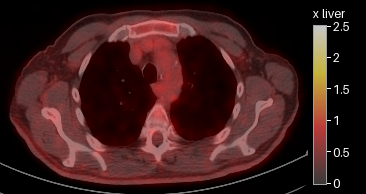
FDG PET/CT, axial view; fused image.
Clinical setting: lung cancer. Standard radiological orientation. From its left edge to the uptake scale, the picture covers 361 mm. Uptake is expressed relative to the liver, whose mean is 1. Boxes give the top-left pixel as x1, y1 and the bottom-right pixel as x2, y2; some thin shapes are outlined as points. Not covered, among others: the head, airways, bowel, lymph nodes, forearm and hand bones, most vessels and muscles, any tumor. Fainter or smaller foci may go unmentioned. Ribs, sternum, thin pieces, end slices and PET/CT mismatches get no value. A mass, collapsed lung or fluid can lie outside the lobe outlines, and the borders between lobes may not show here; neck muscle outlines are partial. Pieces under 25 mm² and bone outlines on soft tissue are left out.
Thoracic level.
[{"structure": "left upper lobe", "location": "x1=171 y1=38 x2=235 y2=139", "uptake": "mean uptake 0.2 times the liver's"}, {"structure": "right upper lobe", "location": "x1=80 y1=43 x2=154 y2=144", "uptake": "mean uptake 0.2 times the liver's"}, {"structure": "aorta", "location": "x1=157 y1=53 x2=181 y2=99", "uptake": "mean uptake 0.7 times the liver's"}, {"structure": "left deep back muscles", "location": "x1=163 y1=150 x2=185 y2=164", "uptake": "mean uptake 0.4 times the liver's"}, {"structure": "right deep back muscles", "location": "x1=129 y1=152 x2=153 y2=166", "uptake": "mean uptake 0.4 times the liver's"}, {"structure": "left scapula", "location": "outline 268,99 272,102 259,113 247,138 253,152 245,154 240,147 234,145 220,150 211,158 218,145 232,142 252,125 256,103"}, {"structure": "right scapula", "location": "outline 46,106 55,108 60,113 62,128 70,138 86,145 102,157 104,168 86,150 75,153 72,165 64,164 68,149 54,123 43,116 42,109", "uptake": "mean uptake 0.6 times the liver's"}, {"structure": "sternum", "location": "x1=128 y1=20 x2=179 y2=37"}, {"structure": "vertebrae (parts of two levels)", "location": "x1=146 y1=104 x2=168 y2=126 and x1=141 y1=126 x2=179 y2=155", "uptake": "mean uptake 0.8 times the liver's"}, {"structure": "right ribs", "location": "x1=109 y1=33 x2=115 y2=40 and x1=79 y1=53 x2=90 y2=75 and x1=72 y1=89 x2=79 y2=102 and x1=77 y1=109 x2=83 y2=124 and x1=87 y1=135 x2=103 y2=150"}, {"structure": "left ribs", "location": "x1=221 y1=50 x2=234 y2=68 and x1=237 y1=83 x2=242 y2=96 and x1=233 y1=104 x2=239 y2=118 and x1=170 y1=128 x2=173 y2=135 and x1=214 y1=128 x2=229 y2=143"}]